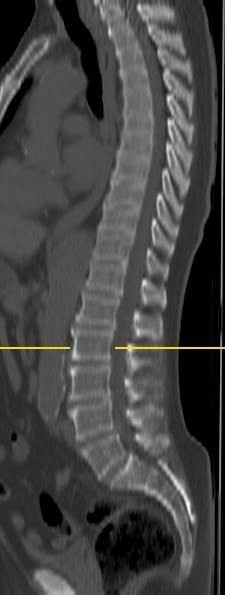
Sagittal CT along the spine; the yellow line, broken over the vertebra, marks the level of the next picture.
The line runs through the body of L2.
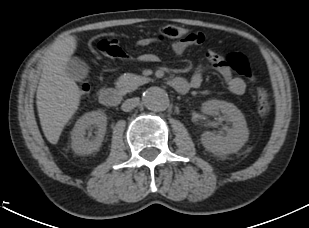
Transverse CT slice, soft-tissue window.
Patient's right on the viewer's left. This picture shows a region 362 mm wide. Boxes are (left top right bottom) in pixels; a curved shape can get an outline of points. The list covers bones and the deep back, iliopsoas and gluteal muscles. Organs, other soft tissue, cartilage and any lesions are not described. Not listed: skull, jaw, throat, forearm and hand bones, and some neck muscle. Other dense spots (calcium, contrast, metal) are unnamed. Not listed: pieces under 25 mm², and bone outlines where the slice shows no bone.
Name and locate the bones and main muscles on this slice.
Structures:
L2 vertebra: outline 140,116 160,118 166,129 168,150 188,160 157,163 152,169 154,191 151,189 151,172 147,165 113,167 131,158 127,131 130,124
Left deep back muscles: (158 164 212 199)
Right deep back muscles: (90 170 148 201)
Left psoas: (171 121 193 154)
Right psoas: (111 123 125 159)